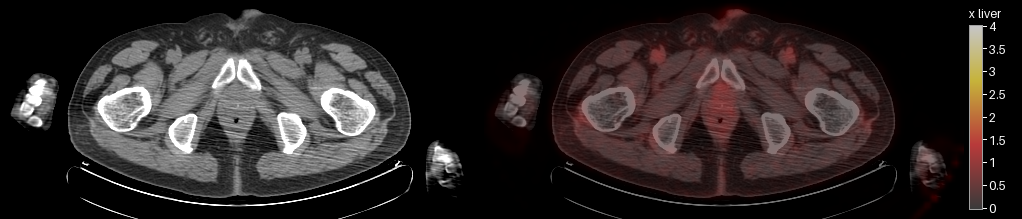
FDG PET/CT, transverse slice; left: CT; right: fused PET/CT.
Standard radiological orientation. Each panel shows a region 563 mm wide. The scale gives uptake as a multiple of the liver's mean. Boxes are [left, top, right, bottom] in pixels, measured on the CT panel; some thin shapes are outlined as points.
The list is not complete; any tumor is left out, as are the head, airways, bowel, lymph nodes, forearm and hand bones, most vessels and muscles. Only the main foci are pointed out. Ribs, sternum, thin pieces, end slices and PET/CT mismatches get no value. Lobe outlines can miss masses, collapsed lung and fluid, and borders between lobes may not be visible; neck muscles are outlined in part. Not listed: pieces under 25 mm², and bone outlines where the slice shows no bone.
Pelvic level.
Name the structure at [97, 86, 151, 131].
Right femur, mean uptake 0.1 times the liver's.
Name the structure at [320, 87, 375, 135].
Left femur, mean uptake 0.1 times the liver's.
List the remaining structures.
Right iliopsoas: [138, 63, 161, 87]; mean uptake 0.3 times the liver's
Right gluteus maximus: [95, 129, 216, 180]; mean uptake 0.3 times the liver's
Left pubic bone: [237, 58, 260, 90]; mean uptake 0.2 times the liver's
Right ischium: [168, 113, 196, 153]; mean uptake 0.2 times the liver's
Right pubic bone: [212, 58, 234, 88]; mean uptake 0.4 times the liver's
Left gluteus maximus: [258, 136, 376, 178]; mean uptake 0.2 times the liver's
Left ischium: [278, 112, 305, 154]; mean uptake 0.2 times the liver's
Left iliopsoas: [316, 62, 340, 83]; mean uptake 0.3 times the liver's